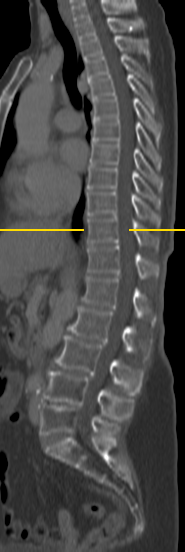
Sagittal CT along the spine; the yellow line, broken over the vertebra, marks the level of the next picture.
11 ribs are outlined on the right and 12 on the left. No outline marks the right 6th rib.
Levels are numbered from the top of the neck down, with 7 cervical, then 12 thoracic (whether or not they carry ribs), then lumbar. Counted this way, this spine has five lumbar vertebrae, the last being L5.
The line runs through the body of T11.
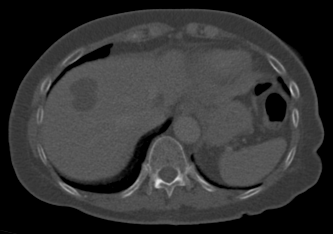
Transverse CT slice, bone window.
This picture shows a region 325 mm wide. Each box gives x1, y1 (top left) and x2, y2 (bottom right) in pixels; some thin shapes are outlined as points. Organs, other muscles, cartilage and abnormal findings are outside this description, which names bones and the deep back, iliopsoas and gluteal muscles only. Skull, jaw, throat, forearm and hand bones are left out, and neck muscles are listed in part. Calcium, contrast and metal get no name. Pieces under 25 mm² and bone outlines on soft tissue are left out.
| Structure | Location |
|---|---|
| T11 vertebra | x1=147 y1=136 x2=192 y2=195 |
| left 6th rib | x1=268 y1=55 x2=286 y2=74 |
| left 7th rib | x1=290 y1=82 x2=298 y2=98 |
| left 8th rib | x1=293 y1=108 x2=298 y2=126 |
| left 9th rib | x1=284 y1=148 x2=295 y2=169 |
| left 10th rib | x1=237 y1=187 x2=260 y2=198 |
| left 11th rib | x1=188 y1=166 x2=213 y2=191 |
| right 5th rib | x1=62 y1=50 x2=81 y2=64 |
| right 7th rib | x1=40 y1=78 x2=50 y2=94 |
| right 8th rib | x1=37 y1=108 x2=42 y2=123 |
| right 9th rib | x1=37 y1=147 x2=46 y2=164 |
| right 10th rib | x1=59 y1=182 x2=79 y2=195 |
| right 11th rib | x1=122 y1=165 x2=147 y2=196 |
| left deep back muscles | x1=173 y1=188 x2=223 y2=207 |
| right deep back muscles | x1=120 y1=192 x2=164 y2=209 |